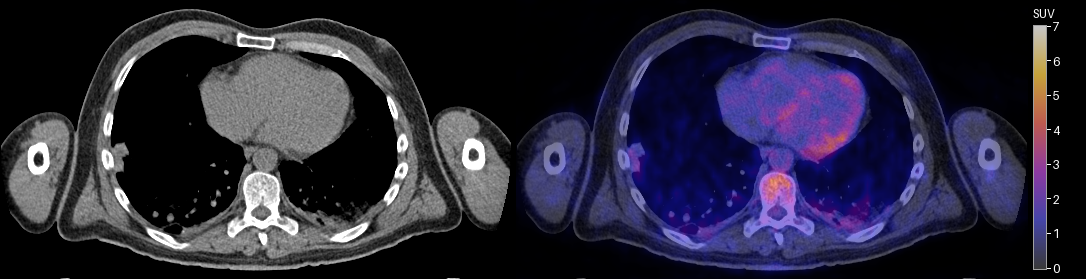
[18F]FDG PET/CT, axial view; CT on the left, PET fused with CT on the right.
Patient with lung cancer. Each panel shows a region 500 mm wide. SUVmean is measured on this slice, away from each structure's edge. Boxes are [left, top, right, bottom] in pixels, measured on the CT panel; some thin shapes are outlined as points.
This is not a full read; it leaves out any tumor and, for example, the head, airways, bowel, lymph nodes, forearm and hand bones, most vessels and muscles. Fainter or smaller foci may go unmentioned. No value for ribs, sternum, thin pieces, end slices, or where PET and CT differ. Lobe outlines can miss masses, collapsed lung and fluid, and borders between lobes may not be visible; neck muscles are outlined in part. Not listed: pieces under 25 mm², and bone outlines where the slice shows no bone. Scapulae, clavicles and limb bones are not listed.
Thoracic level.
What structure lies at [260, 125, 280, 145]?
Left atrium.
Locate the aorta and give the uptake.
At [252, 148, 277, 170]; mean SUV 1.8.
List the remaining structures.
Lower lobe of the left lung: [280, 136, 396, 220]; mean SUV 0.9
Left ventricle: [268, 77, 342, 145]; mean SUV 1.9
Sternum: [236, 33, 274, 48]
Left ribs: [332, 51, 350, 61] and [388, 97, 397, 119] and [397, 136, 407, 151] and [395, 163, 407, 178] and [385, 185, 397, 204] and [331, 223, 367, 241]
Heart muscle: outline 315,71 334,71 344,77 350,89 347,118 330,144 308,155 291,155 281,145 310,145 331,130 343,101 340,85 330,76 320,76 275,110 268,121 264,119 263,109 286,86; mean SUV 2.6
IVC: [232, 132, 250, 141]
Upper lobe of the left lung: outline 303,52 347,60 382,92 393,123 396,155 349,151 348,140 343,134 357,119 351,86 336,70 306,58; mean SUV 0.6
Lower lobe of the right lung: [118, 126, 245, 233]; mean SUV 0.9
Vertebrae (parts of two levels): [228, 172, 297, 236] and [258, 233, 265, 244]; mean SUV 3.0
Middle lobe of the right lung: [112, 37, 245, 147]; mean SUV 0.5
Right ribs: [115, 59, 133, 90] and [104, 114, 113, 135] and [103, 151, 113, 168] and [115, 189, 130, 211] and [147, 229, 188, 248]
Right ventricle: [231, 54, 316, 110]; mean SUV 1.6
Right atrium: [200, 76, 260, 139]; mean SUV 1.5
Right paraspinal muscles: [211, 229, 257, 252]; mean SUV 0.9
Left paraspinal muscles: [268, 229, 311, 253]; mean SUV 0.9